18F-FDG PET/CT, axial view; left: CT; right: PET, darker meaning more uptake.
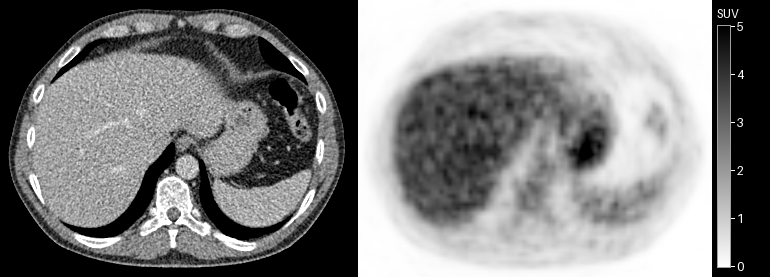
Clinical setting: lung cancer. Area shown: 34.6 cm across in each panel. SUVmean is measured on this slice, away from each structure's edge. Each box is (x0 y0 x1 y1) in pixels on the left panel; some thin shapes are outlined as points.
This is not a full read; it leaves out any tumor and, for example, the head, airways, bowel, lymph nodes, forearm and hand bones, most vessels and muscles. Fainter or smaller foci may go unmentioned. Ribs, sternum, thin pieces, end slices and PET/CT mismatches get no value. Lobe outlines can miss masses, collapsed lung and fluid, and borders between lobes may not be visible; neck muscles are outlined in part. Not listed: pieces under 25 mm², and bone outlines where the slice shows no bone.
Level of the lung bases and upper abdomen.
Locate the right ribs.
At (60 48 79 66) and (34 85 43 103) and (27 128 34 147) and (30 175 43 203) and (151 208 155 215) and (77 236 120 247).
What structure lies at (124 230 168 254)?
Right deep back muscles, SUVmean 1.0.
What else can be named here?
Vertebrae (parts of two levels): (141 178 205 235) and (169 228 177 246); SUVmean 2.5
Left upper lobe: outline 260,38 276,48 302,78 272,66 261,52
Liver: (34 53 231 226); SUVmean 3.4
Stomach: (204 101 267 175); SUVmean 3.5; in or next to it: peak above SUV 5, the top of the scale
Left deep back muscles: (177 230 223 257); SUVmean 0.9
Left ribs: (291 58 308 75) and (317 93 325 112) and (317 141 322 163) and (286 190 313 226) and (193 209 198 216) and (202 221 210 233) and (214 233 254 249)
Inferior vena cava: (146 142 163 157)
Right lower lobe: outline 171,144 173,160 160,171 150,201 130,226 108,237 81,234 70,227 102,227 119,218 134,201 146,171; SUVmean 1.2
Right middle lobe: (58 41 100 74)
Spleen: (214 170 310 226); SUVmean 2.1
Left lower lobe: outline 201,161 213,200 227,218 251,228 270,227 285,221 274,231 253,238 224,234 201,203
Aorta: (175 155 199 178); SUVmean 2.5